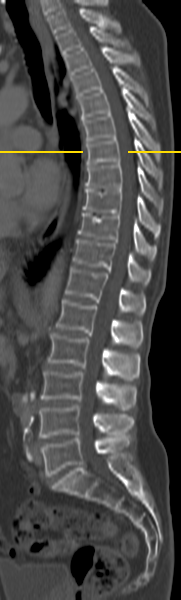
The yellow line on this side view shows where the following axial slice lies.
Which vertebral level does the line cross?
Level: T7.
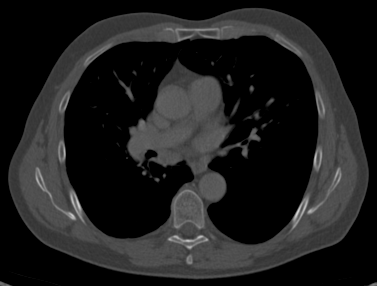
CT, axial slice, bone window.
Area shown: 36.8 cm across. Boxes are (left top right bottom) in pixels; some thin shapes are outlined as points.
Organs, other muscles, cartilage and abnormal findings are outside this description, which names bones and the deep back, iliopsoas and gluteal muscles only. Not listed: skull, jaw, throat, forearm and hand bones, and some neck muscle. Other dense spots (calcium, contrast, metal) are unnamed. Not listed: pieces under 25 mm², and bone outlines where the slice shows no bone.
Anatomy:
Part of T6: (186 254 191 262)
T7 vertebra: (172 190 204 229) and (168 234 208 249)
Left 4th rib: (274 36 301 55)
Left 5th rib: (315 93 324 118)
Left 6th rib: (314 148 321 172)
Left 7th rib: (288 196 307 233)
Right 4th rib: (85 45 110 67)
Right 5th rib: (58 91 68 113)
Right 6th rib: (58 140 65 162)
Right 7th rib: (71 190 85 224)
Sternum: (174 28 220 39)
Left scapula: (307 168 341 213)
Right scapula: outline 36,168 39,169 53,201 60,208 74,214 75,219 71,219 54,206 48,194 41,189 36,181
Left deep back muscles: (195 245 236 264)
Right deep back muscles: (142 243 184 261)